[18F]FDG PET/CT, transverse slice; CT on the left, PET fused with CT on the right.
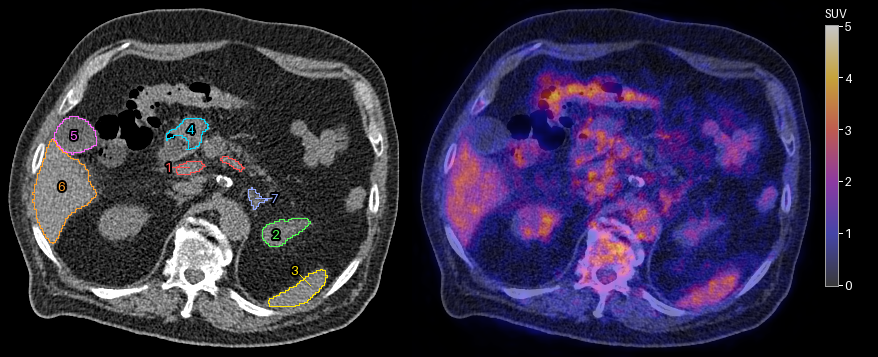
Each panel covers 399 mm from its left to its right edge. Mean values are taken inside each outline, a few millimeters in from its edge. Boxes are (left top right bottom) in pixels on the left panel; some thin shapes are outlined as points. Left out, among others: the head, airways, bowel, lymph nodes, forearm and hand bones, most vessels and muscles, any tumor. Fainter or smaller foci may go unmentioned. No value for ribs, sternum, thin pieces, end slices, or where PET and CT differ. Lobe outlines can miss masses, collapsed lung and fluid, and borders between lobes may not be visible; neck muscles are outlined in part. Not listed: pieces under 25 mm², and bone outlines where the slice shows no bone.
Abdomen.
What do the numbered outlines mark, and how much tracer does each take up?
1: portal or splenic vein
2: left kidney
3: spleen, mean SUV 2.4
4: stomach with its contents, mean SUV 2.2
5: gallbladder, mean SUV 0.8
6: liver, mean SUV 2.4
7: left adrenal
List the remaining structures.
Right adrenal: (166 190 187 205)
Right kidney: (99 204 148 238); mean SUV 2.1
Pancreas: (200 136 242 158) and (249 166 264 174) and (245 152 250 162); mean SUV 1.8
Aorta: (219 206 248 238); mean SUV 2.2
IVC: (173 179 201 194); mean SUV 2.5
Left paraspinal muscles: (196 295 253 329); mean SUV 0.9
Right paraspinal muscles: (125 289 181 314); mean SUV 1.0
Vertebrae (parts of three levels): (199 221 222 238) and (163 230 230 292) and (182 292 193 317); mean SUV 2.3
Right ribs: (60 90 76 109) and (32 144 44 171) and (32 226 55 260) and (166 264 169 273) and (91 289 141 297)
Left ribs: (370 135 382 154) and (370 184 378 211) and (328 260 359 294) and (232 293 275 315)